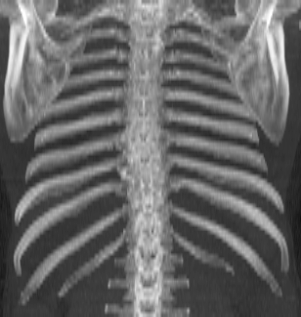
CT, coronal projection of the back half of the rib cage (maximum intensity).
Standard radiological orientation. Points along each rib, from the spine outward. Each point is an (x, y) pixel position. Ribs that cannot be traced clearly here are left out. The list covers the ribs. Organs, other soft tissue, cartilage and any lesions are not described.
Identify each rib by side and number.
Right rib 1: (120, 6) (98, 6)
Left rib 1: (178, 8) (198, 11)
Right rib 2: (119, 16)
Left rib 2: (177, 19) (199, 23)
Right rib 3: (118, 33) (97, 34)
Left rib 3: (176, 35) (197, 39)
Right rib 4: (117, 54) (96, 56) (75, 64)
Left rib 4: (175, 58) (196, 59) (215, 66)
Right rib 5: (115, 72) (94, 76) (73, 81)
Left rib 5: (173, 72) (194, 76) (214, 82)
Right rib 6: (114, 93) (93, 96) (72, 105)
Left rib 6: (172, 93) (193, 97) (213, 104)
Right rib 7: (113, 115) (93, 121) (72, 128)
Left rib 7: (172, 114) (193, 118) (213, 125)
Right rib 8: (114, 140) (93, 147) (73, 154)
Left rib 8: (172, 137) (193, 142) (215, 149)
Right rib 9: (115, 161) (95, 169) (75, 179)
Left rib 9: (173, 159) (194, 164) (216, 173)
Right rib 10: (117, 187) (97, 192) (76, 205)
Left rib 10: (175, 182) (196, 187) (218, 197)
Right rib 11: (118, 213) (98, 227) (78, 241)
Left rib 11: (177, 212) (198, 220) (219, 231)
Right rib 12: (119, 241) (99, 258) (78, 273)
Left rib 12: (178, 239) (199, 254) (220, 262)